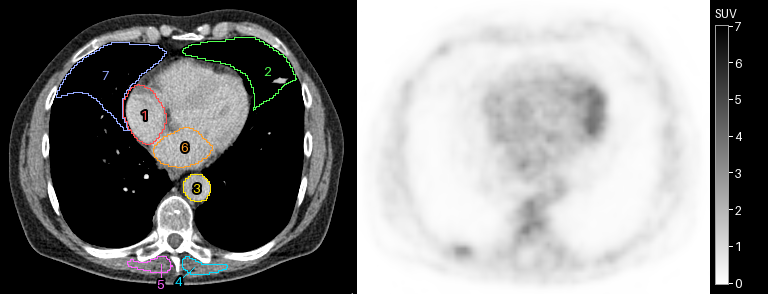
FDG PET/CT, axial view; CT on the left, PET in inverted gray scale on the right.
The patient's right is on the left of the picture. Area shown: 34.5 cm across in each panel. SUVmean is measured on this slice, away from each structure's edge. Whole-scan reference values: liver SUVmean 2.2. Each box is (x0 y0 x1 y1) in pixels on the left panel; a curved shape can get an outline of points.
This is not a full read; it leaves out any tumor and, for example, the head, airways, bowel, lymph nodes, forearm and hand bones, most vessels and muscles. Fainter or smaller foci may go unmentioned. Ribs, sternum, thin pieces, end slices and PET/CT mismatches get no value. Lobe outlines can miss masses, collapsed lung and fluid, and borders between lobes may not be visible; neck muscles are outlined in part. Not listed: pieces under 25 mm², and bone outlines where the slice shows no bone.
Chest.
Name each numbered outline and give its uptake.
1: right atrium, SUVmean 1.8, below the liver
2: left upper lobe, SUVmean 0.3, well below the liver
3: aorta, SUVmean 1.6, below the liver
4: left deep back muscles, SUVmean 1.0
5: right deep back muscles, SUVmean 1.1
6: left atrium, SUVmean 1.8, below the liver
7: right middle lobe, SUVmean 0.4, well below the liver
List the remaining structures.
Left lower lobe: (196 80 303 250); SUVmean 0.2, well below the liver
Right lower lobe: (50 93 170 246); SUVmean 0.3, well below the liver
Myocardium: outline 225,70 239,71 246,76 253,96 252,113 238,140 227,149 214,152 214,145 239,120 242,112 239,87 233,81 225,80 199,106 179,107 202,82; SUVmean 2.1, similar to the liver
Left ventricle: (177 81 241 146); SUVmean 2.2, similar to the liver
Right ventricle: (153 57 219 109); SUVmean 1.4, below the liver
Sternum: (174 33 201 39)
Vertebrae (parts of two levels): (137 196 209 261) and (171 256 178 269); SUVmean 2.3
Right ribs: (73 41 98 61) and (45 87 55 109) and (42 134 49 158) and (48 185 58 213) and (136 232 157 253) and (86 245 135 257)
Left ribs: (273 39 287 53) and (302 85 310 107) and (304 133 310 157) and (297 179 306 206) and (192 234 197 241) and outline 271,242 269,249 259,257 250,258 249,260 223,257 228,253 249,253 250,251 259,250